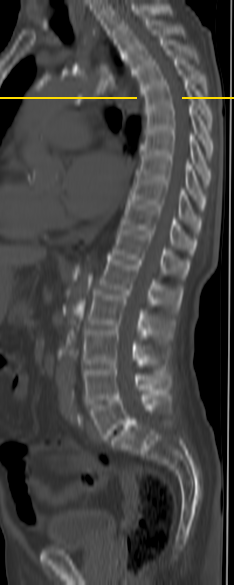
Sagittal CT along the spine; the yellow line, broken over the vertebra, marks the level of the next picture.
The line crosses the T6 vertebral body.
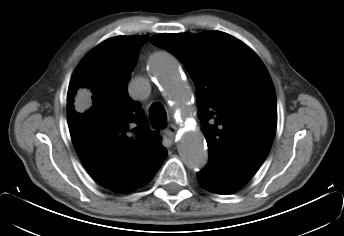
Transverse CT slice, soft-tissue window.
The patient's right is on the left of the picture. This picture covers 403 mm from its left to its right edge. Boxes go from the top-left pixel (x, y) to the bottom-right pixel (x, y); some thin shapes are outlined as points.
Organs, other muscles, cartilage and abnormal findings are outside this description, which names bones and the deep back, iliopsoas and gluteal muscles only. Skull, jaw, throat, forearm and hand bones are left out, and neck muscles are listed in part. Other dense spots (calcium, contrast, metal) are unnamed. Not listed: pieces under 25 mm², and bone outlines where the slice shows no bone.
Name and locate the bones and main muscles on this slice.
Anatomy:
T6 vertebra: (159, 158) to (186, 185) and (154, 191) to (191, 208)
Part of T7: (157, 189) to (165, 193)
Left 3rd rib: (218, 26) to (256, 52)
Left 4th rib: (277, 105) to (282, 137)
Left 5th rib: (252, 162) to (269, 186)
Left 6th rib: (214, 195) to (238, 202)
Right 3rd rib: (97, 29) to (121, 43)
Right 4th rib: (60, 75) to (69, 104)
Right 5th rib: (61, 122) to (70, 145)
Right 6th rib: outline (75, 164) (78, 164) (91, 179) (94, 183) (94, 188) (100, 195) (96, 194) (83, 182) (74, 166)
Right 7th rib: (138, 183) to (157, 195)
Sternum: (153, 23) to (183, 32)
Left scapula: outline (299, 131) (305, 131) (305, 133) (295, 144) (295, 153) (291, 162) (268, 184) (266, 195) (255, 196) (288, 163) (293, 153) (294, 136)
Right scapula: outline (37, 134) (43, 134) (48, 137) (55, 164) (68, 180) (81, 190) (88, 201) (82, 200) (80, 192) (57, 170) (51, 160) (49, 146) (41, 141)
Left deep back muscles: (178, 199) to (205, 212)
Right deep back muscles: (138, 198) to (167, 211)